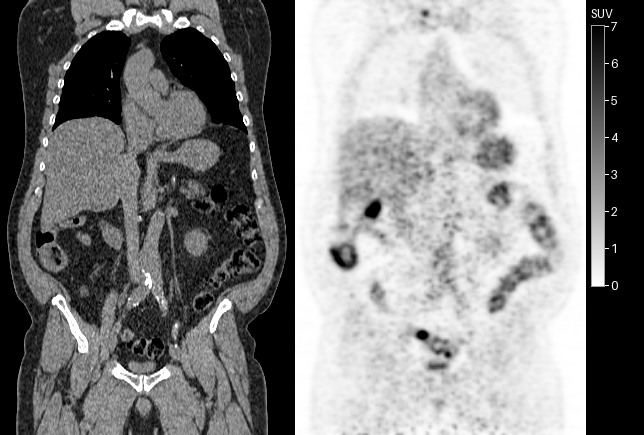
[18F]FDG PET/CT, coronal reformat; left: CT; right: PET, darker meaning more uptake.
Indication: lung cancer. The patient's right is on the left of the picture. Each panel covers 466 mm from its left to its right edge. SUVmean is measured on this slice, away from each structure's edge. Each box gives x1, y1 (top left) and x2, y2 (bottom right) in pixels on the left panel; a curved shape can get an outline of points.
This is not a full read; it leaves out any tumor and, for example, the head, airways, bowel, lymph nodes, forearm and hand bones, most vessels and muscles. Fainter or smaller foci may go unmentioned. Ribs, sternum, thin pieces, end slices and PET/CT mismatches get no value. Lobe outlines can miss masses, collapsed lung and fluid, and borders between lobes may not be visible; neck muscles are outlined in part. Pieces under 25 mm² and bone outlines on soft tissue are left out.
The plane lies in the middle of the trunk.
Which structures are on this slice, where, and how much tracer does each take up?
Urinary bladder x1=128 y1=360 x2=155 y2=374: peak SUV 5.3 in this picture. The left kidney is at x1=184 y1=229 x2=209 y2=256, SUVmean 2.1. The liver is at x1=41 y1=118 x2=127 y2=228 and x1=135 y1=165 x2=139 y2=177, SUVmean 2.3 away from the focus. Left lower lobe at x1=222 y1=112 x2=245 y2=130. Right lower lobe at outline 59,111 105,114 106,116 117,116 120,121 115,123 108,117 88,115 87,117 73,117 65,121 63,119 61,123 53,128. Right middle lobe x1=59 y1=75 x2=120 y2=117: SUVmean 0.5. The left upper lobe is at x1=161 y1=28 x2=238 y2=123, SUVmean 0.4. Right upper lobe x1=65 y1=32 x2=129 y2=83: SUVmean 0.5. The pancreas is at x1=184 y1=180 x2=203 y2=198. Stomach, x1=157 y1=139 x2=219 y2=170, SUVmean 3.6; within 1 cm of its outline or inside it: peak SUV 5.4 in this picture. The myocardium is at outline 176,90 194,92 206,111 206,121 197,132 190,136 165,138 159,134 156,120 158,125 165,131 180,133 197,126 200,117 196,103 189,96 181,96 170,104 165,102 167,96, SUVmean 2.5. The right atrium is at x1=121 y1=96 x2=154 y2=138, SUVmean 1.3. The left ventricle is at x1=155 y1=97 x2=199 y2=132, SUVmean 2.2. Aorta, x1=124 y1=49 x2=159 y2=113 and x1=139 y1=210 x2=164 y2=278, SUVmean 1.9. Left iliac artery, x1=153 y1=277 x2=166 y2=310 and x1=171 y1=324 x2=177 y2=338, SUVmean 2.4. The left external iliac artery is at x1=175 y1=343 x2=178 y2=350. Right iliac artery x1=126 y1=279 x2=152 y2=308 and x1=111 y1=321 x2=120 y2=335: SUVmean 2.1. The left external iliac or femoral vein is at x1=168 y1=343 x2=178 y2=361, SUVmean 1.4. Right iliac vein at x1=109 y1=334 x2=117 y2=351. Inferior vena cava, x1=121 y1=133 x2=148 y2=280, SUVmean 1.7. The portal and splenic vein is at x1=179 y1=187 x2=185 y2=192. Pulmonary artery x1=149 y1=69 x2=166 y2=91: SUVmean 1.6. The left gluteus medius is at x1=226 y1=317 x2=236 y2=346. Right gluteus medius x1=41 y1=315 x2=58 y2=357: SUVmean 1.0. The left gluteus minimus is at x1=217 y1=317 x2=228 y2=338, SUVmean 0.9. Right gluteus minimus, x1=59 y1=311 x2=70 y2=348, SUVmean 1.1. The left iliopsoas is at x1=181 y1=307 x2=216 y2=391, SUVmean 1.1. The right iliopsoas is at outline 110,298 114,298 114,305 105,353 90,365 88,361 88,339 81,333 74,320 73,313 84,321 100,328 102,317 104,316 104,307 and x1=70 y1=369 x2=87 y2=396, SUVmean 1.0. The left pubic bone is at x1=143 y1=367 x2=169 y2=391, SUVmean 1.6. The left ilium is at outline 224,298 227,298 230,302 230,306 219,315 216,321 216,327 210,333 210,326 214,320 215,311, SUVmean 1.2. Right ilium outline 57,294 61,294 80,333 85,337 87,341 86,351 78,350 77,339 71,333 69,322 59,307 52,303 52,298: SUVmean 1.2. The right pubic bone is at x1=112 y1=364 x2=141 y2=391, SUVmean 1.5. The left clavicle is at x1=162 y1=9 x2=171 y2=21. Right clavicle: x1=123 y1=9 x2=135 y2=25. Sternum at x1=135 y1=11 x2=161 y2=27. The right ribs are at x1=106 y1=21 x2=120 y2=29 and x1=88 y1=32 x2=95 y2=38 and x1=74 y1=45 x2=79 y2=51 and x1=63 y1=62 x2=69 y2=68 and x1=59 y1=81 x2=63 y2=87 and x1=53 y1=96 x2=58 y2=102 and x1=49 y1=114 x2=54 y2=125 and x1=43 y1=137 x2=46 y2=145 and x1=40 y1=161 x2=44 y2=170. Left ribs at x1=175 y1=17 x2=188 y2=27 and x1=196 y1=26 x2=202 y2=31 and x1=210 y1=36 x2=217 y2=44 and x1=224 y1=52 x2=230 y2=61 and x1=231 y1=73 x2=236 y2=80 and x1=236 y1=92 x2=241 y2=100 and x1=243 y1=116 x2=248 y2=125 and x1=250 y1=142 x2=253 y2=151 and x1=252 y1=169 x2=256 y2=179.
Focal uptake at the edge of the liver, at x1=68 y1=199 x2=85 y2=218: peak above SUV 7, the top of the scale. A focus of increased uptake lies at the edge of the pancreas, at x1=195 y1=184 x2=213 y2=203; peak SUV 6.0 in this picture. A focus of increased uptake lies in the right clavicle, at x1=128 y1=11 x2=132 y2=16; peak SUV 5.6 in this picture.
There is increased uptake outside the named organs at x1=35 y1=244 x2=61 y2=269, x1=235 y1=216 x2=250 y2=230, x1=206 y1=279 x2=220 y2=290, x1=120 y1=330 x2=133 y2=340 and x1=219 y1=268 x2=233 y2=280 (brightest of these: peak above SUV 7, the top of the scale). Uptake is also increased at x1=137 y1=347 x2=156 y2=357 (peak above SUV 7, the top of the scale).